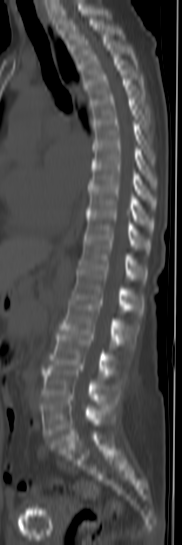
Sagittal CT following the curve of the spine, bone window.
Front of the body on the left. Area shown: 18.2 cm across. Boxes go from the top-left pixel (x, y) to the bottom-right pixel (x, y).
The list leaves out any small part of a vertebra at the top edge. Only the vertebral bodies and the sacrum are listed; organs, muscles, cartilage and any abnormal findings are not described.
C7: (46, 0) to (60, 11) (only partly shown). The T1 vertebra is at (53, 14) to (68, 29). T2 at (62, 25) to (80, 45). T3 at (73, 43) to (93, 65). T4 at (82, 63) to (104, 84). T5: (87, 85) to (111, 104). The T6 vertebra is at (92, 100) to (115, 124). T7: (95, 125) to (119, 144). The T8 vertebra is at (95, 148) to (120, 164). T9: (90, 168) to (119, 189). T10: (88, 190) to (116, 214). T11: (86, 220) to (113, 239). T12: (81, 245) to (109, 269). L1: (74, 270) to (105, 300). L2 at (63, 304) to (96, 334). The L3 vertebra is at (54, 335) to (89, 364). L4: (42, 365) to (76, 396). L5: (41, 404) to (72, 434). Sacrum and coccyx at (50, 430) to (155, 534).